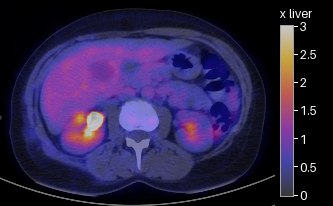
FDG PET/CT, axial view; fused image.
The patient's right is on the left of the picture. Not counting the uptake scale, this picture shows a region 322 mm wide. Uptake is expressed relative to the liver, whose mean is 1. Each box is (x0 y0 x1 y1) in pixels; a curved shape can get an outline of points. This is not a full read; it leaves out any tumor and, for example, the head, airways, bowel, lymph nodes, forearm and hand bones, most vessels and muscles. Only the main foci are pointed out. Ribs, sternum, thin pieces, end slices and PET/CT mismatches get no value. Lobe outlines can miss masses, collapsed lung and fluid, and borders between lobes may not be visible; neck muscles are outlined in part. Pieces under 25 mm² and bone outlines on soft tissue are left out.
Abdominal level.
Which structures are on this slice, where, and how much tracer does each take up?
Anatomy and uptake:
- Left kidney: (175 110 212 151); about 0.9 x liver
- Right kidney: (61 112 103 154); about 1.6 x liver
- Liver: (40 38 191 133); mean uptake on this slice 1.1 times the whole liver's mean
- Pancreas: (127 64 164 86); about 0.8 x liver
- Stomach with its contents: (167 51 201 78); about 0.5 x liver
- Aorta: (142 87 153 99)
- IVC: (119 87 134 99)
- Left paraspinal muscles: (143 148 188 179); about 0.2 x liver
- Right paraspinal muscles: (88 150 135 178); about 0.4 x liver
- Left psoas muscle: (157 110 168 137)
- Right psoas muscle: (108 113 119 138)
- Vertebra: (119 101 157 130) and outline 127,139 136,143 143,140 148,141 147,145 140,150 139,168 136,151 132,146 127,144
On PET there is increased uptake at (76 114 83 122) and (83 111 103 139), in or next to the right kidney (highest among them: peak above the display maximum of 3 x liver).